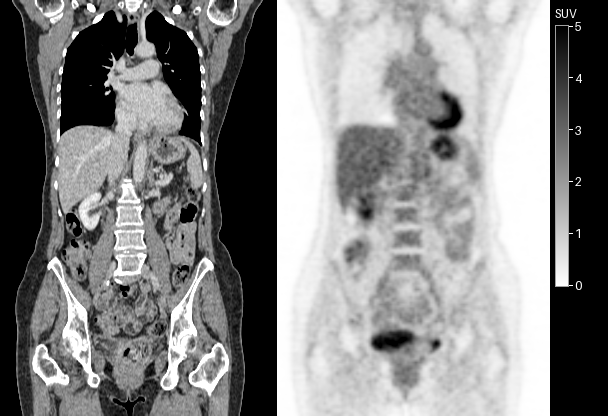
18F-FDG PET/CT, coronal reformat; CT on the left, PET in inverted gray scale on the right.
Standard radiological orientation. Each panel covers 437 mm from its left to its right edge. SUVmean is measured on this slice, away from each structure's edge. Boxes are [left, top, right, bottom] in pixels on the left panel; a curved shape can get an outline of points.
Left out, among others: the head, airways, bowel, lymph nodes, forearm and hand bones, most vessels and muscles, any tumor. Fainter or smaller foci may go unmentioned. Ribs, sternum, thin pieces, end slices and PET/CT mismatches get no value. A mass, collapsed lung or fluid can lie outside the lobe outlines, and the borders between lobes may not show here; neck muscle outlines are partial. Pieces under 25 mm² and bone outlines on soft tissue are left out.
The plane lies in the middle of the trunk.
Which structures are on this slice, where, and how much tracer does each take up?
Anatomy and uptake:
Left adrenal: [147, 161, 153, 186]
Bladder: [104, 339, 118, 348]
Right kidney: [78, 193, 100, 229]; mean SUV 3.0
Liver: [57, 126, 113, 213] and [126, 146, 128, 158]; mean SUV 2.9
Lower lobe of the left lung: outline 193,129 196,129 198,131 200,143 191,136 187,136 186,134 180,134 180,131 181,133 190,133 191,131 192,133
Lower lobe of the right lung: [60, 96, 113, 134]; mean SUV 0.6
Middle lobe of the right lung: [60, 79, 114, 108]; mean SUV 0.6
Upper lobe of the left lung: [146, 11, 200, 132]; mean SUV 0.7
Upper lobe of the right lung: [62, 11, 125, 81]; mean SUV 0.6
Pancreas: [160, 184, 165, 186]
Spleen: [185, 141, 202, 186]; mean SUV 2.0
Stomach with its contents: [149, 137, 184, 164]; mean SUV 3.5
Heart muscle: outline 165,97 174,97 184,114 182,125 171,132 160,132 154,126 170,126 177,117 177,112 166,102; above the display maximum of SUV 5
Left atrium: [121, 82, 164, 123]; mean SUV 2.5
Right atrium: [115, 101, 135, 126]; mean SUV 2.0
Left ventricle: [155, 101, 176, 125]; mean SUV 3.4
Aorta: [132, 142, 145, 183] and [135, 43, 154, 57]; mean SUV 2.5
Left iliac artery: [149, 272, 157, 288]
Right iliac artery: [99, 279, 108, 289]
Left iliac vein: [158, 296, 165, 314] and [140, 264, 148, 276]; mean SUV 2.1
Right iliac vein: [106, 260, 115, 278] and [93, 292, 98, 304]
IVC: [107, 122, 132, 196]; mean SUV 2.5
Portal or splenic vein: [155, 174, 171, 185]
Pulmonary artery: [119, 60, 157, 80]; mean SUV 2.2
Left gluteus medius: [202, 272, 224, 338]; mean SUV 1.0
Right gluteus medius: [31, 272, 56, 346]; mean SUV 0.9
Left gluteus minimus: [191, 289, 209, 342]; mean SUV 1.1
Right gluteus minimus: outline 58,285 65,294 67,316 56,340 54,342 45,342 54,331 55,322 57,321 59,308; mean SUV 0.9
Left iliopsoas muscle: outline 146,210 150,214 153,228 164,249 168,264 171,293 174,294 195,270 192,284 178,304 171,308 167,304 165,296 158,289 151,264 148,261 148,249 146,238 144,237 144,230 146,229 144,212; mean SUV 1.1
Right iliopsoas muscle: outline 108,215 111,217 113,234 111,258 103,284 91,294 89,304 85,308 69,289 65,274 82,289 87,290 90,288 90,281 88,280 90,260; mean SUV 1.0
Left iliac bone, acetabulum and ischium: outline 204,257 210,260 212,269 208,269 201,277 192,294 190,319 196,333 183,343 185,357 176,364 176,372 174,373 176,375 176,383 170,389 163,389 160,385 160,377 165,374 168,368 168,345 172,311 193,284 199,262; mean SUV 1.2
Right iliac bone, acetabulum and ischium: outline 54,257 60,264 68,289 78,303 82,305 86,313 86,333 89,337 89,368 92,373 98,375 96,387 88,383 90,373 85,370 82,363 73,357 73,343 67,340 63,334 63,328 68,321 68,304 66,294 57,275 50,267 49,269 47,267 48,262; mean SUV 1.1
Left clavicle: [172, 4, 180, 14]
Right clavicle: [87, 4, 94, 12]
Left femur: [189, 343, 228, 394] and [180, 335, 196, 351]; mean SUV 0.7
Right femur: [32, 345, 67, 385] and [63, 337, 76, 351]; mean SUV 0.5
Left humerus: [207, 0, 235, 25]; mean SUV 0.5
Right humerus: [35, 0, 63, 16]; mean SUV 0.4
Left scapula: [195, 7, 199, 12]
Right scapula: [49, 11, 61, 23] and [71, 0, 76, 6]
Vertebrae (parts of six levels): [125, 0, 141, 3] and [126, 4, 138, 10] and [118, 184, 138, 201] and [116, 206, 142, 226] and [114, 230, 145, 248] and [115, 253, 145, 274]; mean SUV 2.4
Right ribs: [92, 15, 102, 23] and [73, 32, 77, 38] and [62, 49, 65, 57] and [59, 67, 62, 74] and [57, 84, 59, 91] and [57, 97, 60, 104] and [57, 111, 60, 119] and [57, 129, 58, 141] and [55, 157, 57, 166] and [55, 182, 56, 188] and [58, 210, 60, 214]
Left ribs: [165, 19, 174, 25] and [187, 32, 192, 38] and [197, 49, 201, 57] and [200, 67, 204, 74] and [201, 81, 204, 89] and [202, 97, 204, 104] and [200, 111, 203, 119] and [200, 133, 203, 145] and [204, 159, 206, 170] and [203, 184, 204, 190] and [202, 210, 204, 214]
Increased uptake in or close to the bladder lies at [96, 334, 133, 348]; peak above the display maximum of SUV 5. On PET there is increased uptake at [86, 210, 92, 216], in or next to the right kidney (SUV up to 4.9 here).
There is increased uptake at [157, 341, 160, 346] (SUV up to 4.9 here).